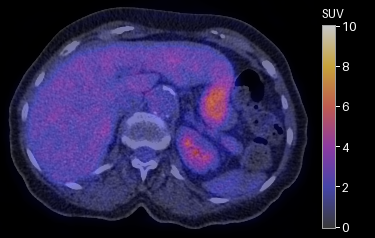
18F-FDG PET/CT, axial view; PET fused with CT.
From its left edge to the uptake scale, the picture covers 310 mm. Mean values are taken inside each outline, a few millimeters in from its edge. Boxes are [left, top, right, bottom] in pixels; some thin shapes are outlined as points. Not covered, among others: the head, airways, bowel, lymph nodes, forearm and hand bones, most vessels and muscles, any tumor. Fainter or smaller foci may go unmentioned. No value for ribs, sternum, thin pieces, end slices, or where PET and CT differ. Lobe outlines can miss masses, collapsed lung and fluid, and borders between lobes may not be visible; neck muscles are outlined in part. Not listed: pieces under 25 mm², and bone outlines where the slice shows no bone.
The slice passes through the abdomen.
Structures:
- Left adrenal: [186, 111, 196, 124]
- Left kidney: [177, 127, 217, 173]; mean SUV 3.7
- Liver: [27, 40, 233, 179]; mean SUV 2.6
- Pancreas: [220, 136, 242, 155]; mean SUV 2.2
- Spleen: [203, 171, 246, 195]; mean SUV 1.9
- Stomach with its contents: [200, 85, 236, 130]; mean SUV 4.5
- Aorta: [147, 87, 179, 115]; mean SUV 2.2
- IVC: [117, 93, 140, 112]; mean SUV 1.9
- Portal or splenic vein: [121, 68, 130, 73]
- Left paraspinal muscles: [149, 173, 203, 213]; mean SUV 0.8
- Right paraspinal muscles: [80, 171, 137, 207]; mean SUV 1.0
- Vertebrae (parts of two levels): [129, 113, 162, 122] and [121, 136, 170, 150] and [132, 159, 157, 178]
- Right ribs: [60, 42, 76, 55] and [35, 73, 43, 86] and [21, 103, 26, 119] and [27, 150, 40, 170] and [97, 164, 111, 172] and [66, 184, 82, 189]
- Left ribs: [263, 62, 276, 76] and [281, 96, 287, 109] and [288, 128, 291, 144] and [171, 165, 182, 178] and [260, 177, 274, 190] and [209, 197, 226, 203]
On PET there is increased uptake at [183, 137, 209, 162], in or next to the left kidney (SUV up to 5.8 here).